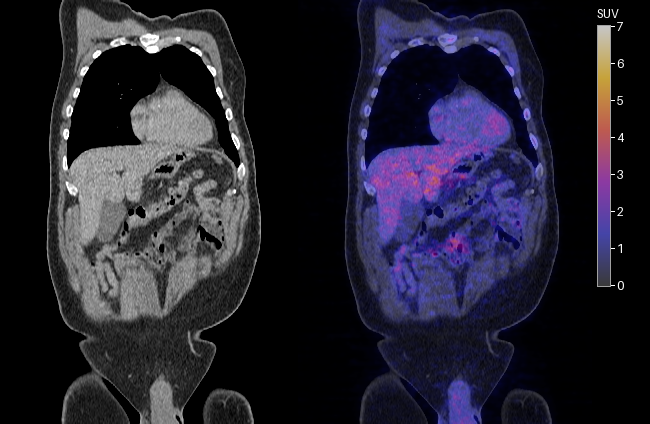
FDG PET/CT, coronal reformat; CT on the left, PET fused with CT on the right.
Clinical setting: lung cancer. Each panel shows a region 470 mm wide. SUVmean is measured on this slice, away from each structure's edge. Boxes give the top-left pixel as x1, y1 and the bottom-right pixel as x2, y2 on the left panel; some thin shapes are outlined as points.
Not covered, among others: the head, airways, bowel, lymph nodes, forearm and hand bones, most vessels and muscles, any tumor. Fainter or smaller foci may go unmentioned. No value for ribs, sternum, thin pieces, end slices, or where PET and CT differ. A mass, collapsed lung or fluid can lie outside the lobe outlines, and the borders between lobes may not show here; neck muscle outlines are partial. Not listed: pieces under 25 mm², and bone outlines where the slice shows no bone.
The plane lies in the front part of the trunk.
On this slice:
- Gallbladder: x1=96 y1=199 x2=125 y2=241; SUVmean 1.1, below the liver
- Liver: x1=70 y1=144 x2=180 y2=243; SUVmean 2.3
- Right lower lobe: x1=68 y1=158 x2=72 y2=164
- Right middle lobe: x1=68 y1=96 x2=141 y2=158; SUVmean 0.2, well below the liver
- Left upper lobe: outline 176,45 196,54 210,73 215,93 226,120 228,134 236,148 237,166 218,142 218,128 215,118 198,102 188,97 183,89 165,80 153,61 151,54 159,53 163,49 169,49; SUVmean 0.3, well below the liver
- Right upper lobe: x1=75 y1=45 x2=158 y2=108; SUVmean 0.2, well below the liver
- Stomach: x1=149 y1=150 x2=193 y2=179; SUVmean 1.3, below the liver
- Myocardium: x1=188 y1=113 x2=212 y2=140
- Right atrium: x1=129 y1=101 x2=150 y2=138; SUVmean 1.6, below the liver
- Right ventricle: x1=146 y1=88 x2=203 y2=143; SUVmean 1.4, below the liver
- Portal and splenic vein: x1=117 y1=167 x2=123 y2=170
- Sternum: x1=140 y1=34 x2=158 y2=52
- Right ribs: x1=110 y1=39 x2=121 y2=46 and x1=93 y1=51 x2=99 y2=57 and x1=81 y1=68 x2=87 y2=74 and x1=73 y1=88 x2=79 y2=97 and x1=66 y1=105 x2=72 y2=115 and x1=63 y1=129 x2=69 y2=140 and x1=63 y1=158 x2=67 y2=170 and x1=65 y1=182 x2=76 y2=194
- Left ribs: x1=190 y1=47 x2=201 y2=55 and x1=207 y1=66 x2=215 y2=76 and x1=216 y1=88 x2=222 y2=98 and x1=225 y1=109 x2=231 y2=119 and x1=232 y1=133 x2=238 y2=149 and x1=237 y1=163 x2=244 y2=173